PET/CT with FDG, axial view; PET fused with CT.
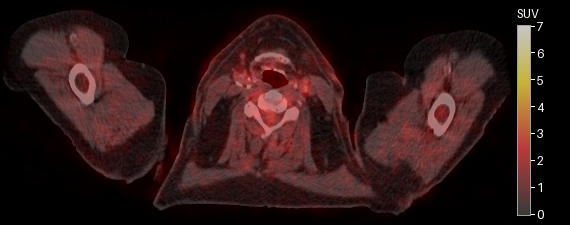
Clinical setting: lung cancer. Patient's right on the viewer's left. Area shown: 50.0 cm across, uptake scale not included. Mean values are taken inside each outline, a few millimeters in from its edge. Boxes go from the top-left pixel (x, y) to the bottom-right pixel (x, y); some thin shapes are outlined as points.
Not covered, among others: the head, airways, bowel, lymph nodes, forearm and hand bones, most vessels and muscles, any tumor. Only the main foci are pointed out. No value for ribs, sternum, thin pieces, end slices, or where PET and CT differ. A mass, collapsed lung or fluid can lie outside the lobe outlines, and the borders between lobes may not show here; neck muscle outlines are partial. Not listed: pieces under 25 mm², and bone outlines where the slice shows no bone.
Middle of the neck.
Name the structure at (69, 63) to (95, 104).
Right humerus, SUVmean 1.1.
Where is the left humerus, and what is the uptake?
At (428, 93) to (454, 136); SUVmean 1.2.
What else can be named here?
Cervical vertebrae (parts of two levels): (264, 91) to (280, 100) and (258, 96) to (287, 112) and outline (248, 102) (257, 108) (260, 120) (266, 127) (279, 124) (286, 111) (292, 107) (297, 108) (296, 120) (286, 120) (276, 129) (272, 129) (267, 136) (263, 136) (263, 125) (253, 115) (249, 116) (244, 112) (244, 105)